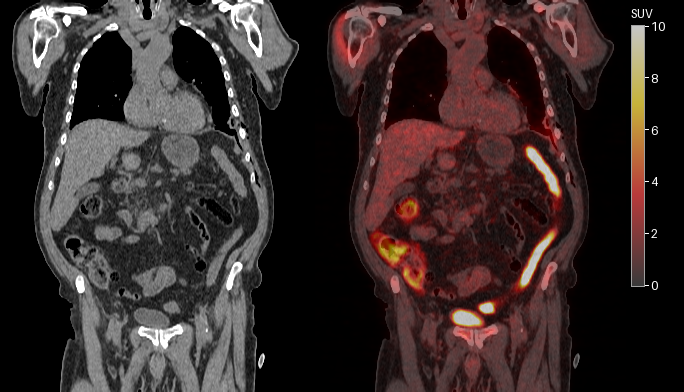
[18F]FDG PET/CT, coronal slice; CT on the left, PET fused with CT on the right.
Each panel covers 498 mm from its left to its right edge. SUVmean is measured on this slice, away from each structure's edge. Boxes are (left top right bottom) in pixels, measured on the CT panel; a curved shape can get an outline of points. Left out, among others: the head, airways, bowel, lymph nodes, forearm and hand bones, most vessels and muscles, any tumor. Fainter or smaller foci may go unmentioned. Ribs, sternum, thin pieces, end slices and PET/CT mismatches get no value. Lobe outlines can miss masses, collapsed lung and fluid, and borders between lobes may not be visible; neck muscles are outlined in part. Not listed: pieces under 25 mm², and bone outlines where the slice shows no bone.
The plane lies in the middle of the trunk.
| Structure | Location | Uptake |
|---|---|---|
| urinary bladder | (134 308 168 327) | peak above SUV 10, the top of the scale |
| gallbladder | (76 184 99 198) | SUVmean 0.9 |
| liver | outline 86,120 108,120 134,131 145,131 149,133 149,136 139,145 134,145 133,147 123,145 120,147 115,157 110,158 104,165 100,175 91,177 81,187 77,188 74,193 76,197 79,197 76,207 60,230 52,230 49,218 51,217 51,206 61,177 63,159 65,158 65,144 68,142 71,131 and (121 152 140 170) | SUVmean 2.0 |
| right middle lobe | (70 77 130 127) | SUVmean 0.4 |
| left upper lobe | (173 26 236 136) | SUVmean 0.5 away from the focus |
| right upper lobe | (77 32 130 83) | SUVmean 0.3 |
| pancreas | (124 180 140 200) and (173 169 190 175) and (126 197 132 207) and (137 178 144 179) | SUVmean 1.1 |
| stomach | (161 135 199 170) | SUVmean 1.0 |
| left thyroid lobe | (157 4 166 16) and (150 19 156 27) | - |
| right thyroid lobe | (131 9 149 29) | - |
| myocardium | outline 179,90 186,90 194,94 199,99 205,113 205,125 192,134 168,132 159,125 159,116 168,128 173,129 189,129 198,123 199,113 197,107 189,98 177,98 176,100 171,98 171,94 | SUVmean 1.2 |
| right atrium | (123 86 156 127) | SUVmean 1.4 |
| left ventricle | (157 98 198 128) | SUVmean 1.6 |
| aorta | (137 38 172 102) and (150 216 156 224) | SUVmean 1.3 |
| left external iliac or femoral artery | outline 199,304 205,311 206,323 211,332 211,340 207,340 206,338 206,323 202,320 | - |
| right external iliac or femoral artery | (106 313 115 340) | - |
| left external iliac or femoral vein | (194 313 205 340) | SUVmean 1.3 |
| right femoral vein | (112 321 121 342) | SUVmean 1.2 |
| portal and splenic vein | (135 180 144 187) and (110 158 115 168) and (171 178 175 181) | - |
| pulmonary artery | (160 69 175 87) | SUVmean 1.5 |
| left gluteus minimus | (234 279 236 284) | - |
| left iliopsoas | (213 279 226 327) | SUVmean 1.0 |
| right iliopsoas | (93 300 100 325) | - |
| left pubic bone | (159 324 182 348) | SUVmean 2.4 |
| left ilium | (226 261 241 290) | SUVmean 2.4 |
| right pubic bone | (138 326 158 346) | SUVmean 3.2 |
| right ilium | (75 274 83 292) | SUVmean 2.2 |
| left clavicle | (212 0 220 3) | - |
| right clavicle | (60 8 85 14) and (46 8 56 12) | SUVmean 0.6 |
| left humerus | (235 0 261 57) | SUVmean 1.1 |
| right humerus | (32 13 58 67) | SUVmean 1.1 |
| left scapula | (218 0 236 27) and (249 0 261 5) | SUVmean 1.9 |
| right scapula | (30 8 45 20) and (62 13 70 25) | SUVmean 1.4 |
| right ribs | (105 24 116 29) and (93 34 99 40) and (82 49 86 55) and (74 64 79 72) and (72 81 76 89) and (70 96 73 104) and (65 113 70 121) and (61 133 64 143) and (55 158 58 164) and (49 182 51 188) | - |
| left ribs | (180 21 189 25) and (196 30 203 37) and (212 43 217 50) and (220 56 224 63) and (224 71 229 80) and (228 88 231 97) and (232 105 237 115) and (239 128 244 138) and (246 152 248 160) and (251 173 253 181) | - |
Increased uptake in the right arm or shoulder covers (21 15 32 59) (peak SUV 3.8 in this picture). A focus of increased uptake lies in the chest, left of the midline, next to a left rib and the left upper lobe, at (234 133 240 143); peak SUV 3.4 in this picture. There is a focus of increased uptake at the edge of the left upper lobe (peak SUV 3.0 in this picture), at (230 126 234 130).
There is increased uptake outside the named organs at (202 231 239 288), (210 146 244 198), (60 236 92 265) and (88 266 107 288) (highest among them: peak above SUV 10, the top of the scale). Uptake is also increased at (84 199 101 217) and (163 302 180 312) (highest among them: peak above SUV 10, the top of the scale).